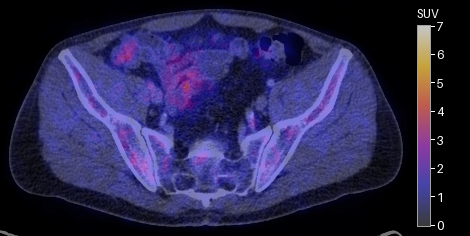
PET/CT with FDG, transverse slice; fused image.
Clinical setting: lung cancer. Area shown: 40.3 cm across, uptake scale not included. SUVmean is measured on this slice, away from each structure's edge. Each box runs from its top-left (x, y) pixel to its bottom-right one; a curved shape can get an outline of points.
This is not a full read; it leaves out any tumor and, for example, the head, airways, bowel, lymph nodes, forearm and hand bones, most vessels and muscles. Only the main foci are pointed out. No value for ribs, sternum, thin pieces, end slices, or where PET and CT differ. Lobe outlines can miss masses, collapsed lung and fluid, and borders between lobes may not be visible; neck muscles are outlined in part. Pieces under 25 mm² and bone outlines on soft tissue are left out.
Pelvic level.
Left iliac artery: (267, 79) to (273, 85). Right iliac artery: (147, 82) to (154, 90). Left iliac vein at (255, 94) to (266, 110). Right iliac vein at (151, 88) to (162, 104). Left deep back muscles at (218, 197) to (237, 208). Right deep back muscles, (171, 194) to (199, 207), SUVmean 0.9. The left gluteus maximus is at outline (354, 151) (365, 151) (367, 161) (353, 173) (303, 188) (273, 204) (255, 204) (255, 200) (298, 169), SUVmean 0.8. Right gluteus maximus, outline (46, 146) (114, 169) (159, 197) (165, 208) (146, 207) (63, 178) (50, 165) (44, 151), SUVmean 0.8. The left gluteus medius is at outline (361, 80) (367, 80) (373, 99) (368, 141) (295, 164) (298, 152) (348, 111), SUVmean 1.0. Right gluteus medius, (40, 79) to (119, 162), SUVmean 1.0. Left gluteus minimus, outline (351, 62) (359, 69) (360, 79) (351, 92) (347, 107) (333, 122) (316, 133) (309, 133) (309, 129) (327, 116) (334, 105) (344, 72), SUVmean 1.1. The right gluteus minimus is at outline (58, 66) (65, 71) (82, 104) (105, 126) (108, 136) (101, 136) (67, 104) (55, 81), SUVmean 1.0. Left iliopsoas, (269, 51) to (336, 119), SUVmean 1.0. The right iliopsoas is at (80, 52) to (146, 116), SUVmean 1.2. The left ilium is at outline (341, 48) (348, 49) (351, 58) (340, 80) (333, 107) (303, 132) (287, 162) (270, 184) (258, 192) (255, 190) (258, 166) (272, 136) (269, 131) (281, 120) (300, 114) (317, 98), SUVmean 1.7. Right ilium, outline (63, 49) (71, 52) (110, 106) (139, 123) (140, 135) (153, 163) (154, 187) (151, 190) (127, 165) (109, 128) (81, 101) (69, 71) (58, 58), SUVmean 1.7. Sacrum (143, 129) to (270, 207): SUVmean 1.4.